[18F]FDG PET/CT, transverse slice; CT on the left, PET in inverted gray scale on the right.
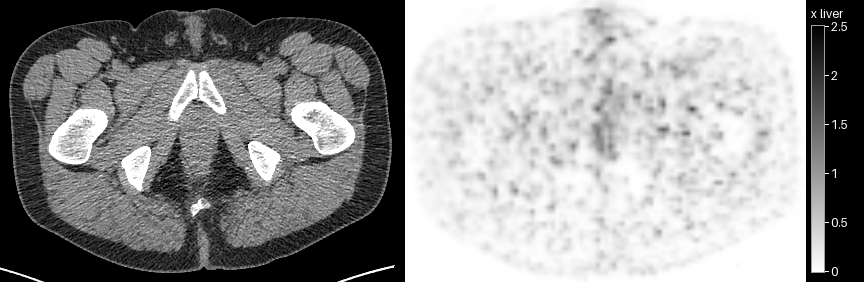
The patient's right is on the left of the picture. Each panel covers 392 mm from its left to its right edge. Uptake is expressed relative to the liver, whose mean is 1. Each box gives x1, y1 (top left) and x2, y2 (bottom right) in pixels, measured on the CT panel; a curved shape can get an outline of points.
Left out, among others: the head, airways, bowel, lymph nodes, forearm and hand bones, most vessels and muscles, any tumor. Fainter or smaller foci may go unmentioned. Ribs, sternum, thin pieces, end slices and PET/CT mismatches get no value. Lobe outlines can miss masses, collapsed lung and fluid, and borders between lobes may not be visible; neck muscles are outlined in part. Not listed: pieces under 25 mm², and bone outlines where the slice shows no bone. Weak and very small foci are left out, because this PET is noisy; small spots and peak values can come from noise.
Pelvis.
Anatomy and uptake:
- Left gluteus maximus: x1=226 y1=155 x2=359 y2=245; mean uptake 0.2 times the liver's
- Right gluteus maximus: x1=44 y1=164 x2=182 y2=249; mean uptake 0.2 times the liver's
- Left iliopsoas: x1=286 y1=76 x2=312 y2=100; mean uptake 0.3 times the liver's
- Right iliopsoas: x1=82 y1=83 x2=109 y2=106; mean uptake 0.3 times the liver's
- Left ischium: x1=249 y1=141 x2=279 y2=180; mean uptake 0.2 times the liver's
- Left pubic bone: x1=199 y1=70 x2=225 y2=117; mean uptake 0.8 times the liver's
- Right ischium: x1=121 y1=146 x2=151 y2=189; mean uptake 0.2 times the liver's
- Right pubic bone: x1=169 y1=70 x2=197 y2=120; mean uptake 0.3 times the liver's
- Coccyx or lowest sacrum: x1=192 y1=198 x2=209 y2=214
- Left femur: x1=291 y1=101 x2=354 y2=154; mean uptake 0.1 times the liver's
- Right femur: x1=49 y1=108 x2=107 y2=163; mean uptake 0.2 times the liver's